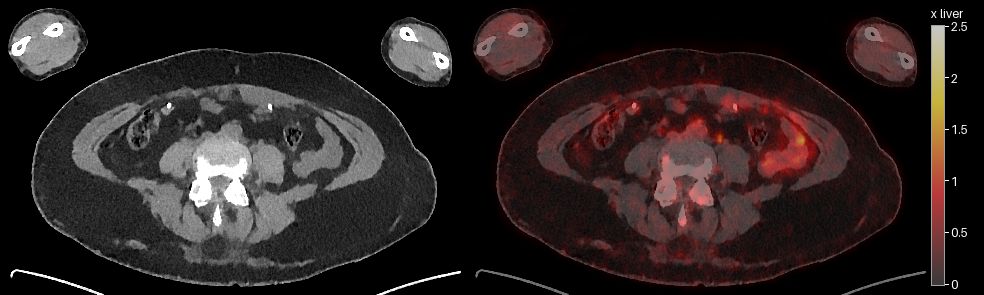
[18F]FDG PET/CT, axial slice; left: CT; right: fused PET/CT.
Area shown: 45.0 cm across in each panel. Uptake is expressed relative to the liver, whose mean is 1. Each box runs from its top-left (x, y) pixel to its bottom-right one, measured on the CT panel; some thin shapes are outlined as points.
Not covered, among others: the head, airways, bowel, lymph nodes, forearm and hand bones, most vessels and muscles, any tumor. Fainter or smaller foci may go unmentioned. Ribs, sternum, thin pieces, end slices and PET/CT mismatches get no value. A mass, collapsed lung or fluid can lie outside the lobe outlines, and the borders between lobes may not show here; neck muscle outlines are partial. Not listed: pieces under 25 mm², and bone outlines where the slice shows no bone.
Abdomen.
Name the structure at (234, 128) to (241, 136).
Left common iliac artery.
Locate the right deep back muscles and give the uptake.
At (151, 191) to (210, 239); mean uptake 0.2 times the liver's.
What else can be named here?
Left deep back muscles: (226, 196) to (290, 241); mean uptake 0.2 times the liver's
Vertebrae (parts of two levels): (191, 147) to (248, 206) and (200, 188) to (210, 204) and (226, 191) to (236, 203) and (214, 213) to (219, 223); mean uptake 0.3 times the liver's
Right common iliac artery: (222, 126) to (230, 132)
Left psoas: (253, 143) to (282, 182); mean uptake 0.1 times the liver's
Right psoas: (162, 140) to (195, 176); mean uptake 0.1 times the liver's